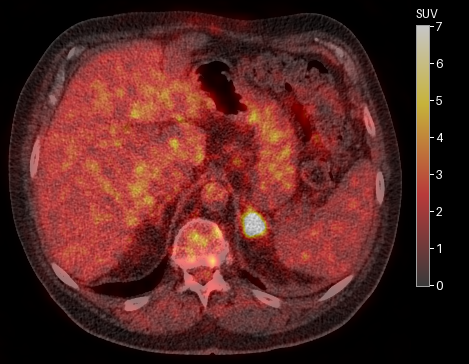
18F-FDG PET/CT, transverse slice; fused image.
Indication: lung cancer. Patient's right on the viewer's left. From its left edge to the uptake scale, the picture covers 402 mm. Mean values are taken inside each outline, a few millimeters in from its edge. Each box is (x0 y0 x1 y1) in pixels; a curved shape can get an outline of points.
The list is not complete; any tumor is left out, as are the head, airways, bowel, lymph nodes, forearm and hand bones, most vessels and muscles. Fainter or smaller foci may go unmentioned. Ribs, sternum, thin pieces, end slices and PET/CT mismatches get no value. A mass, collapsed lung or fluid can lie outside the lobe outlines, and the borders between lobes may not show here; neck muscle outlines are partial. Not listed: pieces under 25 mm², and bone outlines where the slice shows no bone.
Lower chest and upper abdomen.
The left adrenal gland is at (248 209 262 233). Right adrenal gland: (149 195 171 226). Liver (37 34 207 279): SUVmean 2.5. Left lower lobe: (251 278 260 285). The right lower lobe is at outline 161,264 164,264 162,273 148,290 125,296 97,290 103,284 144,280. Spleen, (275 160 373 279), SUVmean 1.9. The stomach is at (191 58 297 208), SUVmean 2.2; within 1 cm of its outline or inside it: peak above SUV 7, the top of the scale. Aorta, (201 181 228 210), SUVmean 2.5. Inferior vena cava (158 164 191 193): SUVmean 2.4. Portal and splenic vein: (124 126 157 142). Left deep back muscles (211 289 282 331): SUVmean 1.1. Right deep back muscles, (131 291 197 330), SUVmean 1.4. Vertebrae (parts of two levels), (172 218 227 291) and (214 269 230 290) and (189 280 220 307), SUVmean 2.8 outside the focus. The right ribs are at (31 137 39 174) and (52 263 76 287) and (124 297 147 310). The left ribs are at (363 106 374 133) and (377 171 384 200) and (322 275 351 299) and (253 290 280 307).
There is a focus of increased uptake in the lower chest or upper abdomen, left of the midline (peak above SUV 7, the top of the scale), at (242 208 266 237). Focal uptake in the spine, at (215 229 218 236): peak SUV 4.5 in this picture.